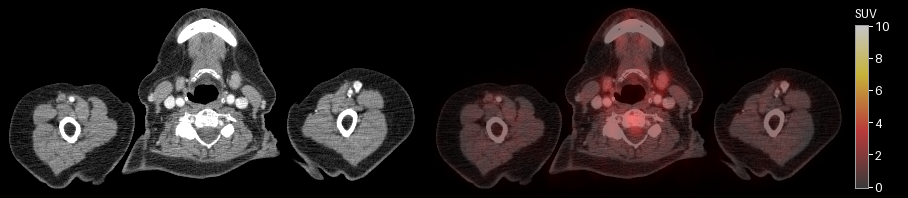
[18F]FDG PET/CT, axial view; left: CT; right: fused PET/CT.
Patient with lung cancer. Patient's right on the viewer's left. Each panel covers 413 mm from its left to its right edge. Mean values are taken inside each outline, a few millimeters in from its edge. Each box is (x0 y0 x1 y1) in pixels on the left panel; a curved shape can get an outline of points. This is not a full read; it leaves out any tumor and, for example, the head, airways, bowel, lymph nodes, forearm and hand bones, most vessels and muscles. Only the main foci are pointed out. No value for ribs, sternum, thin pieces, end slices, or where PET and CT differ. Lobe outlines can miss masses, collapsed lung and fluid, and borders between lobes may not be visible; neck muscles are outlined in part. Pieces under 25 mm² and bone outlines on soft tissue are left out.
Level of the middle cervical spine.
| Structure | Location | Uptake |
|---|---|---|
| left humerus | (337 109 356 137) | SUVmean 0.8 |
| right humerus | (59 117 80 143) | SUVmean 0.9 |
| cervical vertebrae (parts of two levels) | (181 109 235 125) and (176 121 200 140) and (222 124 233 133) and (222 132 232 136) | SUVmean 3.1 |